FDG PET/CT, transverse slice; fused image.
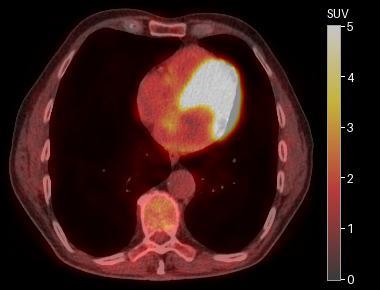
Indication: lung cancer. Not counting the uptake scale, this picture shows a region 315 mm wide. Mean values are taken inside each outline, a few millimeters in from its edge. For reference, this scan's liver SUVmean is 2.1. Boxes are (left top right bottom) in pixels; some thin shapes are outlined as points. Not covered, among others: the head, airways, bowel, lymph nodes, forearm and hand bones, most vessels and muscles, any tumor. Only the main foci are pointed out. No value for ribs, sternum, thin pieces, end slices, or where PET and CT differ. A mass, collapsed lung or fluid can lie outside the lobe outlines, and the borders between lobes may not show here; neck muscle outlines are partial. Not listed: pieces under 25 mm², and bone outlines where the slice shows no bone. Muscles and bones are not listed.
Chest.
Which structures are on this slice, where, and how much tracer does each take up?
On this slice:
- Lower lobe of the left lung: (181 128 277 252); mean SUV 0.3, well below the liver
- Lower lobe of the right lung: (48 128 169 255); mean SUV 0.3, well below the liver
- Middle lobe of the right lung: (50 30 178 152); mean SUV 0.2, well below the liver
- Upper lobe of the left lung: (199 36 277 132); mean SUV 0.4, well below the liver
- Heart muscle: outline 221,68 232,71 237,77 238,101 224,132 217,139 211,139 227,102 227,91 218,87 204,96 187,95 187,91; above the display maximum of SUV 5
- Left atrium: (154 117 209 149); mean SUV 1.8, similar to the liver
- Right atrium: (133 71 170 127); mean SUV 1.6, below the liver
- Left ventricle: (179 88 226 135); mean SUV 3.7, above the liver
- Right ventricle: (164 46 221 92); mean SUV 2.7, above the liver
- Aorta: (167 170 195 198); mean SUV 1.2, below the liver